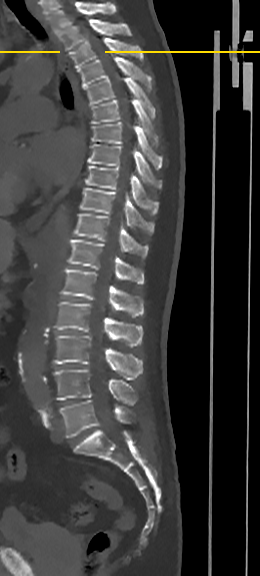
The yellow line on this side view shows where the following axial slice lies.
The line crosses the T3 vertebral body.
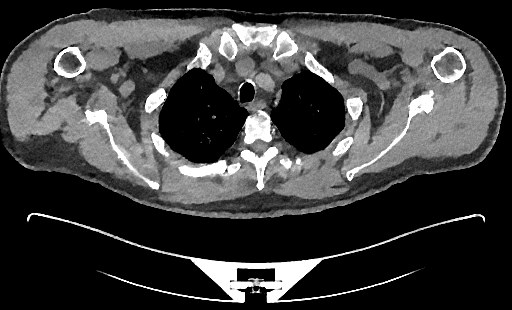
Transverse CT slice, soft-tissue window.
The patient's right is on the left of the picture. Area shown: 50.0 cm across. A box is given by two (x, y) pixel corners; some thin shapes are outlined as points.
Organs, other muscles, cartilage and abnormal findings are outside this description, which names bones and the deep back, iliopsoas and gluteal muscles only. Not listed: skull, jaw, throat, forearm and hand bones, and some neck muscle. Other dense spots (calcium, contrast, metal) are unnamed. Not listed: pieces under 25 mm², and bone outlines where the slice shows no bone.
Labeled structures:
T3 vertebra: (244, 115)-(272, 143) and (256, 162)-(264, 190)
Part of T4: (227, 162)-(243, 173) and (278, 158)-(292, 169) and (241, 150)-(255, 160) and (264, 147)-(275, 157)
Left 1st rib: outline (306, 46) (311, 49) (314, 61) (333, 77) (333, 82) (326, 81) (309, 69) (304, 62) (302, 52) (302, 48)
Left 2nd rib: (346, 99)-(362, 119)
Left 3rd rib: (332, 137)-(351, 155)
Left 4th rib: (295, 158)-(304, 164)
Right 1st rib: (188, 38)-(214, 70)
Right 2nd rib: (146, 90)-(165, 113)
Right 3rd rib: (152, 134)-(168, 155)
Right 4th rib: (181, 159)-(227, 176)
Sternum: (230, 24)-(279, 45)
Left clavicle: (273, 32)-(297, 58)
Right clavicle: (219, 33)-(235, 57)
Left humerus: (433, 47)-(466, 81)
Right humerus: (53, 47)-(85, 77)
Left scapula: outline (425, 98) (432, 101) (432, 111) (416, 115) (410, 121) (404, 137) (395, 146) (370, 166) (356, 172) (350, 180) (348, 173) (351, 170) (374, 161) (399, 138) (407, 126) (411, 102)
Right scapula: outline (87, 112) (105, 113) (112, 143) (122, 151) (133, 170) (147, 181) (157, 184) (155, 189) (132, 172) (118, 157) (110, 144) (107, 131) (99, 124) (90, 124) (87, 121)
Left deep back muscles: (266, 160)-(296, 184)
Right deep back muscles: (226, 163)-(256, 187)